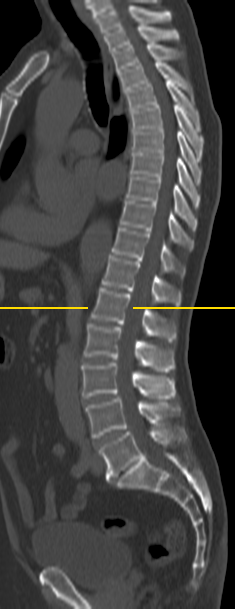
Sagittal CT along the spine; the yellow line, broken over the vertebra, marks the level of the next picture.
Level: L1.
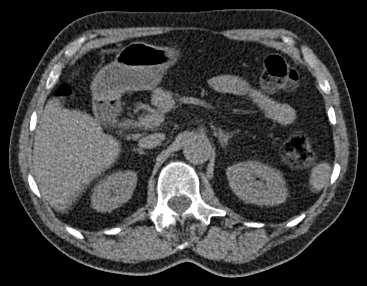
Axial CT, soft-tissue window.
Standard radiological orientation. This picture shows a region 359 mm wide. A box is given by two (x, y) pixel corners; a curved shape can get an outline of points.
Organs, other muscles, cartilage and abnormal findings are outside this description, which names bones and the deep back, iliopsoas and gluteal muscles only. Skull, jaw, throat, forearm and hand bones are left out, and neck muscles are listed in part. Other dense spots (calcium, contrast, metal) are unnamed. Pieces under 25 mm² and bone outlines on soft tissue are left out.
[{"structure": "part of T12", "location": "(167, 216)-(175, 226)"}, {"structure": "L1 vertebra", "location": "(151, 162)-(224, 231)"}, {"structure": "left 8th rib", "location": "(322, 82)-(329, 92)"}, {"structure": "left 9th rib", "location": "(328, 108)-(335, 123)"}, {"structure": "left 10th rib", "location": "(331, 165)-(338, 182)"}, {"structure": "left 11th rib", "location": "(287, 216)-(303, 226)"}, {"structure": "left 12th rib", "location": "(248, 223)-(262, 227)"}, {"structure": "right 8th rib", "location": "(47, 72)-(56, 87)"}, {"structure": "right 9th rib", "location": "(30, 113)-(35, 129)"}, {"structure": "right 10th rib", "location": "(29, 176)-(40, 196)"}, {"structure": "right 11th rib", "location": "(68, 228)-(82, 237)"}, {"structure": "right 12th rib", "location": "(107, 229)-(120, 233)"}, {"structure": "left deep back muscles", "location": "(193, 219)-(260, 258)"}, {"structure": "right deep back muscles", "location": "(96, 229)-(175, 258)"}, {"structure": "right psoas", "location": "(148, 193)-(152, 201)"}]